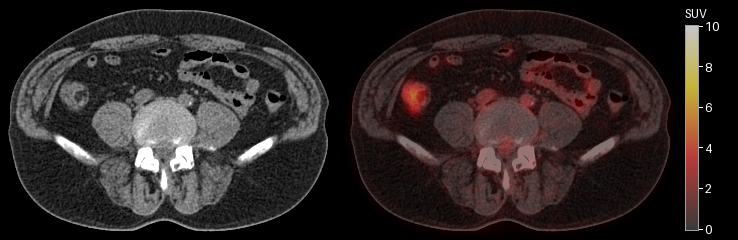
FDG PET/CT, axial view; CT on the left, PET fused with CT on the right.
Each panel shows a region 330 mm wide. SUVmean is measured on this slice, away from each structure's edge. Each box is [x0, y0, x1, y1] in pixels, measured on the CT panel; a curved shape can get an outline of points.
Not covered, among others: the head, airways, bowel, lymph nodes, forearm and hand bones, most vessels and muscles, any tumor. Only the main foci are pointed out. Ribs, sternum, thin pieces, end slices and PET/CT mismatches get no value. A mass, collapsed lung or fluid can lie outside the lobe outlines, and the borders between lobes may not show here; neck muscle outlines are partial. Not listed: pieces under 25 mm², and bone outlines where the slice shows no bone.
Lower abdomen, at the iliac crests.
The left common iliac artery is at [179, 94, 193, 105]. Right common iliac artery at [134, 89, 152, 104]. The left common iliac vein is at [158, 97, 175, 102]. The left deep back muscles are at [174, 166, 229, 212], SUVmean about 0.7. The right deep back muscles are at [101, 163, 158, 212], SUVmean about 0.6. The left psoas is at [196, 102, 237, 142], SUVmean about 0.6. Right psoas, [94, 102, 130, 145], SUVmean about 0.5. Left ilium: outline 268,137 275,137 275,139 263,153 258,153 241,162 238,159 245,151 263,142. Right ilium at outline 54,136 64,137 86,151 93,159 74,156 62,147. The vertebrae (parts of two levels) are at [176, 145, 193, 167] and [134, 148, 150, 165] and [142, 156, 158, 171] and [170, 156, 186, 170] and [161, 174, 166, 187], SUVmean about 1.0.
There is also increased uptake at [65, 89, 75, 102] (peak SUV 5.2 in this picture), outside the named organs.